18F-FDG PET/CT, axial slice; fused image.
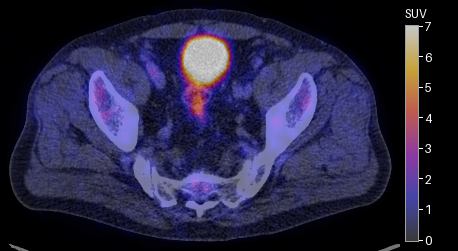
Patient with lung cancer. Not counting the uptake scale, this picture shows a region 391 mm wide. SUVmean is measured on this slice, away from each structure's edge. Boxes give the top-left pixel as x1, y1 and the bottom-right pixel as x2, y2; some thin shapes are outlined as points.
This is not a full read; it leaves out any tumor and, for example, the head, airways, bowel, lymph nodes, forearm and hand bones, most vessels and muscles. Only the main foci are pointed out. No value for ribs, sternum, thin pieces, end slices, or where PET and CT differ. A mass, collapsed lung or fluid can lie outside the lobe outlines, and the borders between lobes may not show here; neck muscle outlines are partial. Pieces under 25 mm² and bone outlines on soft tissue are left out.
Pelvis.
On this slice:
Urinary bladder: x1=184 y1=37 x2=225 y2=78; peak over SUV 7, where the scale ends
Left iliac artery: x1=234 y1=86 x2=242 y2=96
Right iliac artery: x1=146 y1=61 x2=155 y2=74
Left iliac vein: x1=240 y1=83 x2=251 y2=97
Right iliac vein: x1=152 y1=69 x2=163 y2=88
Left deep back muscles: x1=213 y1=207 x2=229 y2=220
Right deep back muscles: x1=171 y1=207 x2=192 y2=219
Left gluteus maximus: outline 361,175 367,175 370,180 360,193 299,203 255,219 247,217 251,207 291,184 340,181; SUVmean about 0.5
Right gluteus maximus: x1=25 y1=161 x2=158 y2=223; SUVmean about 0.5
Left gluteus medius: x1=285 y1=84 x2=366 y2=174; SUVmean about 0.8
Right gluteus medius: x1=36 y1=86 x2=86 y2=168; SUVmean about 0.8
Left gluteus minimus: outline 327,77 341,86 329,117 315,136 298,143 299,135 318,113 322,80; SUVmean about 0.8
Right gluteus minimus: outline 70,75 78,77 84,111 103,132 110,146 91,142 71,122 62,94 64,81; SUVmean about 0.8
Left iliopsoas: x1=254 y1=52 x2=323 y2=105; SUVmean about 0.7
Right iliopsoas: x1=81 y1=49 x2=146 y2=100; SUVmean about 0.8
Left ilium: outline 302,74 309,74 315,84 314,113 300,133 275,157 260,188 248,196 253,160 267,143 265,118 268,109 295,86; SUVmean about 1.4
Right ilium: x1=88 y1=70 x2=138 y2=151 and x1=134 y1=155 x2=150 y2=188; SUVmean about 1.6
Sacrum: x1=151 y1=160 x2=250 y2=217; SUVmean about 1.1
Increased uptake in or close to the urinary bladder lies at x1=182 y1=36 x2=229 y2=111; peak over SUV 7, where the scale ends.